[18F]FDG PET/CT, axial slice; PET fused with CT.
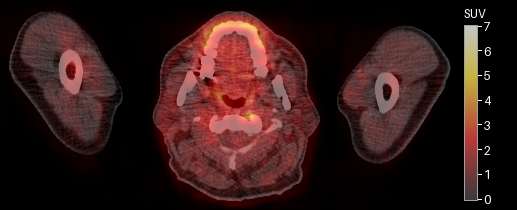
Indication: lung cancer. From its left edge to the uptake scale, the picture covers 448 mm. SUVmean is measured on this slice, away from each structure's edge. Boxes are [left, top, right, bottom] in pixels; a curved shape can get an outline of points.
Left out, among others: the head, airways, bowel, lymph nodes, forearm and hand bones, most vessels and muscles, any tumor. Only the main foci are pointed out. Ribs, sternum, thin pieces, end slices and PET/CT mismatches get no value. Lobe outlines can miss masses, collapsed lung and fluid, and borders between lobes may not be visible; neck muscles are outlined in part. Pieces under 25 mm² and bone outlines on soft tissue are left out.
Level of the upper cervical spine.
[{"structure": "left humerus", "location": "[375, 71, 398, 113]", "uptake": "mean SUV 0.7"}, {"structure": "right humerus", "location": "[59, 49, 82, 94]", "uptake": "mean SUV 1.6"}, {"structure": "cervical vertebrae (parts of two levels)", "location": "[252, 115, 261, 132] and [218, 115, 247, 130] and [210, 116, 217, 130] and [267, 119, 281, 130] and [241, 145, 251, 152] and [230, 158, 234, 169]"}]
An area of increased uptake lies at the level of the upper neck, over 4 cm in front of the spine, near the midline, covering [201, 20, 265, 48]; SUV up to 4.4 here. There is a focus of increased uptake at the level of the upper neck, left of the midline, next to the spine (SUV up to 4.1 here), at [242, 111, 255, 120]. Uptake next to a vertebra can come from degenerative change or muscle, though infection, inflammation or a tumor can look alike.